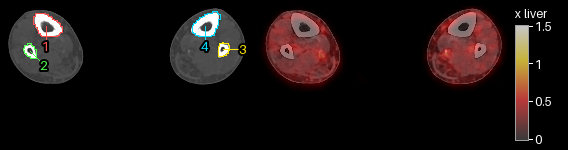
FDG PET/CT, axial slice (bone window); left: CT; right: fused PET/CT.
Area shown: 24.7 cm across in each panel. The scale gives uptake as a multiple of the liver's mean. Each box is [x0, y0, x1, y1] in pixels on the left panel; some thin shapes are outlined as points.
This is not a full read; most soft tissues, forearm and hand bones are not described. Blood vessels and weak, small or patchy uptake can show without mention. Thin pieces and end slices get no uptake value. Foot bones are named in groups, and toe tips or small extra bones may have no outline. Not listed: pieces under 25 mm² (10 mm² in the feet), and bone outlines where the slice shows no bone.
The slice passes through the lower legs.
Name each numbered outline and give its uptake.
1: right tibia, about 0.1 x liver
2: right fibula
3: left fibula
4: left tibia, about 0.1 x liver